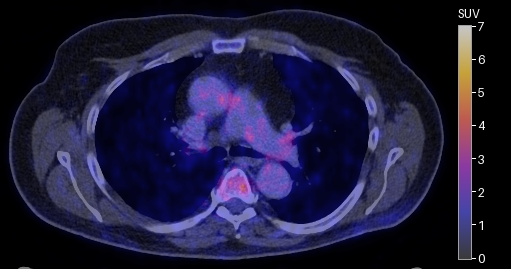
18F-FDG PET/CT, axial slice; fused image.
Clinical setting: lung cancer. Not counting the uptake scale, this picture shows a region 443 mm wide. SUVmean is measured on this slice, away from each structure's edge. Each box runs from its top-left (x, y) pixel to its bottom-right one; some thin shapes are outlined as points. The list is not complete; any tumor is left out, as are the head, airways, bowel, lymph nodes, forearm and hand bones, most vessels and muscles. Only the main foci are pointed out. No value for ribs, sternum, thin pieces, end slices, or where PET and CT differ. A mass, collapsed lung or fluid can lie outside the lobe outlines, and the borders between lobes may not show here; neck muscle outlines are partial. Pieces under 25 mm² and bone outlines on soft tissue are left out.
Thoracic level.
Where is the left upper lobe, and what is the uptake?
At (275, 56) to (368, 172); SUVmean 0.6.
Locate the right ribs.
At (143, 55) to (171, 69) and (106, 73) to (126, 95) and (87, 107) to (97, 134) and outline (89, 155) (99, 165) (103, 178) (103, 188) (111, 198) (104, 194) (97, 181) (93, 178) (89, 161) (87, 160) and outline (213, 192) (217, 195) (218, 203) (193, 225) (190, 223) (183, 228) (171, 231) (152, 229) (152, 227) (171, 226) (189, 221) (210, 206).
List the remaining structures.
Aorta: (189, 76) to (229, 112) and (257, 162) to (289, 198); SUVmean 1.7
Right scapula: outline (59, 151) (69, 155) (70, 169) (76, 185) (86, 202) (99, 213) (101, 220) (93, 214) (77, 193) (69, 171) (58, 159)
Left lower lobe: (270, 159) to (357, 221); SUVmean 0.7
Right lower lobe: (110, 162) to (223, 220); SUVmean 0.6
Left ribs: (338, 67) to (359, 89) and (366, 96) to (376, 115) and (367, 127) to (377, 151) and outline (361, 182) (362, 188) (350, 209) (320, 231) (289, 231) (268, 217) (287, 224) (319, 221) (333, 213)
Right deep back muscles: (194, 218) to (231, 237); SUVmean 0.8
Right upper lobe: (95, 58) to (202, 183); SUVmean 0.6
Vertebrae (parts of two levels): (217, 169) to (253, 203) and (220, 207) to (226, 211) and (217, 210) to (256, 228); SUVmean 2.5
Sternum: (213, 38) to (244, 52)
Left scapula: outline (394, 148) (401, 148) (402, 153) (388, 168) (385, 189) (367, 213) (366, 210) (379, 196) (383, 188) (388, 155)
Left deep back muscles: (243, 219) to (277, 238); SUVmean 0.7
Pulmonary artery: (224, 89) to (296, 160); SUVmean 1.6